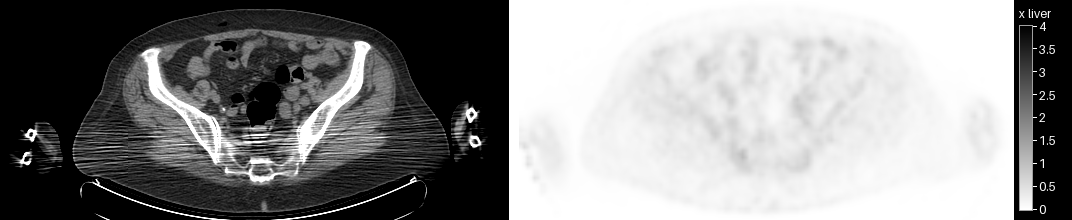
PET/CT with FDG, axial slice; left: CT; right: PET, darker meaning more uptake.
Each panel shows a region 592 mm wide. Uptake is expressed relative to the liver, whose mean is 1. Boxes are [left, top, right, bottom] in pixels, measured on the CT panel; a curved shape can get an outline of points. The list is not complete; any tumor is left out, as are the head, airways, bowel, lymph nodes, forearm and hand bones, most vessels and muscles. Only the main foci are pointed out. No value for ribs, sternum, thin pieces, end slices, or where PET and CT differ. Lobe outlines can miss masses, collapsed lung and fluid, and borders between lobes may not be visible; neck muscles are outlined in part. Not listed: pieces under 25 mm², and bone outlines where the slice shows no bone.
The slice passes through the pelvis.
Left iliac artery: [298, 84, 307, 94]. Right iliac artery at [210, 90, 214, 95]. The left iliac vein is at [299, 95, 309, 105]. The right iliac vein is at [212, 95, 219, 103]. The left gluteus maximus is at outline 371,121 377,122 384,134 381,144 312,179 305,180 300,176 302,169 331,142, about 0.2 x liver. Right gluteus maximus, [146, 132, 225, 182], about 0.3 x liver. The left gluteus medius is at outline 378,61 383,61 391,74 390,108 382,115 333,131 335,124 347,111 375,90, about 0.3 x liver. The right gluteus medius is at outline 130,87 147,103 182,123 190,131 192,139 161,127 142,126 137,123 125,102 125,91, about 0.4 x liver. The left gluteus minimus is at outline 368,54 374,58 371,90 365,97 342,110 342,105 362,85 364,61, about 0.3 x liver. Right gluteus minimus: outline 141,65 150,90 171,108 175,115 145,97 138,77 138,69. The left iliopsoas muscle is at outline 352,56 350,75 337,92 322,102 308,94 304,84 309,79 317,78 326,84 347,66, about 0.3 x liver. Right iliopsoas muscle [164, 80, 209, 107]: about 0.4 x liver. The left iliac bone is at outline 356,41 369,45 363,60 360,87 336,110 323,134 303,160 301,129 314,111 347,83 355,63, about 0.5 x liver. Right iliac bone outline 151,48 159,49 156,60 164,87 211,119 217,135 217,153 214,160 182,116 153,94 148,69 141,56: about 0.5 x liver. Sacrum, outline 212,116 224,139 232,145 232,158 241,167 245,167 251,159 267,159 276,165 283,164 293,155 299,134 302,159 298,162 296,174 276,174 268,180 253,181 246,173 225,172 225,166 217,160 218,133, about 0.5 x liver.